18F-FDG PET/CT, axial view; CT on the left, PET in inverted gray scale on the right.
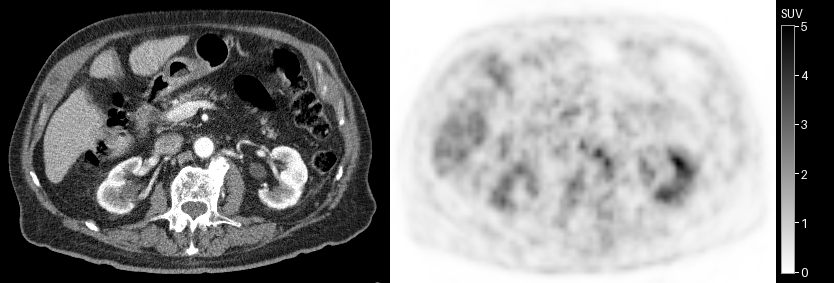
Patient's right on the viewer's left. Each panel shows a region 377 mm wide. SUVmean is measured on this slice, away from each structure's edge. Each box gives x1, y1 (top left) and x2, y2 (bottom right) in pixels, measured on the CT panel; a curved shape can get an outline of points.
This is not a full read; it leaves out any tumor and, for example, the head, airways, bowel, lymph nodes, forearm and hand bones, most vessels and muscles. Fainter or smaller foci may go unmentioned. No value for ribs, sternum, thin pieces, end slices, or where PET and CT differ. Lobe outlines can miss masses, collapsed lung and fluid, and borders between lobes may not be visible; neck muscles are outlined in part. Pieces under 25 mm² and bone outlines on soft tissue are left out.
Abdomen.
| Structure | Location | Uptake |
|---|---|---|
| gallbladder | x1=85 y1=81 x2=110 y2=106 | SUVmean about 1.4 |
| left kidney | x1=259 y1=145 x2=307 y2=207 | SUVmean about 2.9 |
| right kidney | x1=97 y1=158 x2=144 y2=214 | SUVmean about 2.0 |
| liver | x1=43 y1=88 x2=102 y2=183 and x1=129 y1=35 x2=188 y2=75 and x1=91 y1=59 x2=111 y2=77 | SUVmean about 1.7 |
| pancreas | outline 197,85 210,88 216,98 205,94 195,100 185,101 169,109 165,113 165,118 163,117 163,113 171,106 169,101 173,101 180,93 187,92 | - |
| stomach | x1=154 y1=36 x2=228 y2=91 | SUVmean about 0.6 |
| aorta | x1=194 y1=136 x2=213 y2=157 | SUVmean about 1.9 |
| inferior vena cava | x1=156 y1=133 x2=182 y2=152 | SUVmean about 1.4 |
| portal and splenic vein | x1=166 y1=101 x2=211 y2=120 | SUVmean about 1.8 |
| left deep back muscles | x1=200 y1=225 x2=268 y2=255 | SUVmean about 1.1 |
| right deep back muscles | x1=114 y1=225 x2=185 y2=254 | SUVmean about 0.7 |
| left psoas | x1=225 y1=168 x2=242 y2=212 | SUVmean about 0.9 |
| right psoas | x1=151 y1=184 x2=165 y2=212 | SUVmean about 0.9 |
| vertebrae (parts of two levels) | x1=154 y1=158 x2=239 y2=229 and x1=179 y1=219 x2=185 y2=231 and x1=188 y1=244 x2=196 y2=254 | SUVmean about 1.6 |
| right ribs | x1=31 y1=172 x2=38 y2=184 and x1=86 y1=222 x2=96 y2=229 | - |
| left rib | x1=337 y1=167 x2=341 y2=177 | - |
On PET there is increased uptake at x1=283 y1=158 x2=293 y2=169, in or next to the left kidney (peak over SUV 5, where the scale ends).